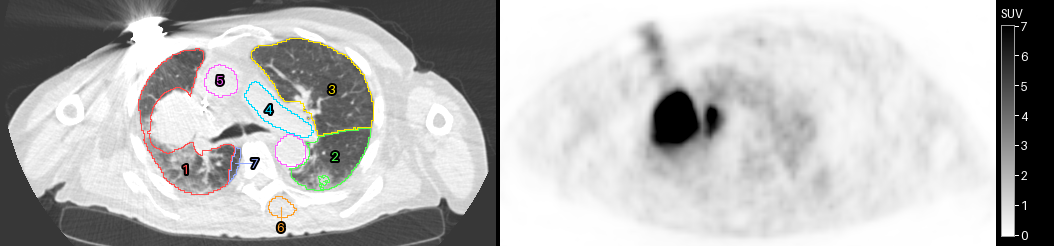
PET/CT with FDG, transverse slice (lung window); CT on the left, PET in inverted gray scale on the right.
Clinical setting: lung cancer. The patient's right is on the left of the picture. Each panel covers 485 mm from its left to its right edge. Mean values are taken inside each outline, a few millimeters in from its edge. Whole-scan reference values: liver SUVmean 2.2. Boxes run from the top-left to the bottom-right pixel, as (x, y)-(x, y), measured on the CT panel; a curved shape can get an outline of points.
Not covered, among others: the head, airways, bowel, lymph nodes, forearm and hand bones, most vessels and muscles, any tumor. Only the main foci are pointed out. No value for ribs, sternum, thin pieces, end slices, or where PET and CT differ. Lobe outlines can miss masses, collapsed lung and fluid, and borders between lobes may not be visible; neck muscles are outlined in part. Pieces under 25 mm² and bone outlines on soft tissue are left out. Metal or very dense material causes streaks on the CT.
The slice passes through the chest.
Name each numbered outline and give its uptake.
1: right upper lobe, SUVmean about 1.1, below the liver
2: left lower lobe, SUVmean about 0.7, well below the liver
3: left upper lobe, SUVmean about 0.6, well below the liver
4: pulmonary artery, SUVmean about 1.9, similar to the liver
5: aorta, SUVmean about 2.0, similar to the liver
6: left deep back muscles, SUVmean about 1.1
7: right lower lobe
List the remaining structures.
Right deep back muscles: (226, 196)-(257, 215); SUVmean about 0.9
Left humerus: (427, 104)-(452, 135); SUVmean about 0.8
Right humerus: (56, 95)-(83, 125); SUVmean about 0.6
Left scapula: outline (377, 178) (381, 181) (379, 192) (348, 216) (342, 216) (341, 213) (355, 204) (361, 198) (360, 194) (365, 193)
Right scapula: outline (128, 172) (134, 173) (140, 179) (160, 208) (177, 217) (165, 215) (145, 193) (133, 191) (124, 178) (124, 174); SUVmean about 0.9
Sternum: (214, 24)-(269, 45)
Vertebrae (parts of two levels): (244, 142)-(276, 178) and (264, 182)-(276, 189) and (243, 185)-(279, 209); SUVmean about 1.5
Right ribs: (160, 42)-(185, 60) and (127, 82)-(140, 115) and (132, 136)-(145, 161) and (151, 175)-(177, 198)
Left ribs: (297, 30)-(323, 41) and (346, 48)-(370, 73) and (374, 98)-(382, 127) and (360, 141)-(377, 170) and outline (280, 178) (286, 185) (298, 191) (316, 195) (322, 193) (319, 196) (320, 203) (298, 204) (282, 188) and (320, 193)-(345, 203)
Increased uptake in the chest, right of the midline, next to the right upper lobe covers (149, 87)-(224, 157) (peak over SUV 7, where the scale ends). There is a focus of increased uptake in the chest, right of the midline (peak SUV 3.8 in this picture), at (148, 34)-(158, 50).